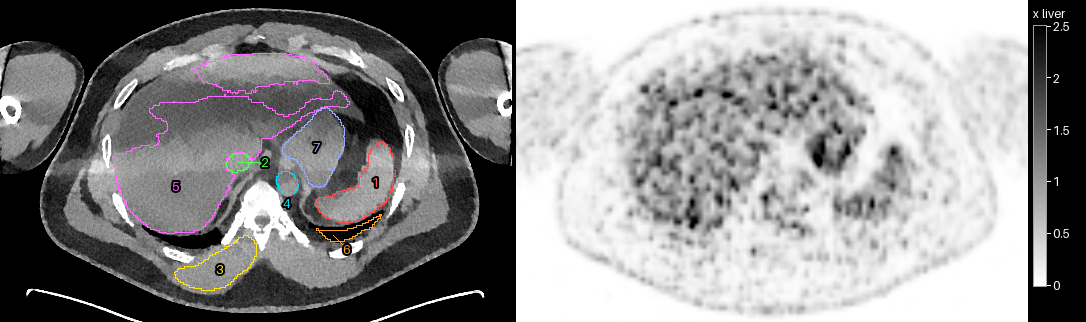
[18F]FDG PET/CT, axial slice; CT on the left, PET in inverted gray scale on the right.
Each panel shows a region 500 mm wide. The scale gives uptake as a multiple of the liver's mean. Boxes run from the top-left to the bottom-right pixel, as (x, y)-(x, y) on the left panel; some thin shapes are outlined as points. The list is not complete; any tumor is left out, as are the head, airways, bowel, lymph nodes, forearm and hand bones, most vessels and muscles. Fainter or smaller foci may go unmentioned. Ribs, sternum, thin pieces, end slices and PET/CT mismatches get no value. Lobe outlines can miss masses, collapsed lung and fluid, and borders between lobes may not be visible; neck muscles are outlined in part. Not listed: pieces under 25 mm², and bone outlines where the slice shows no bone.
Lower chest and upper abdomen.
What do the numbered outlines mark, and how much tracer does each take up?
1: spleen, mean uptake 1.1 times the liver's
2: inferior vena cava, mean uptake 1.1 times the liver's
3: right deep back muscles, mean uptake 0.3 times the liver's
4: aorta, mean uptake 0.9 times the liver's
5: liver, mean uptake on this slice 1.0 times the whole liver's mean
6: left lower lobe
7: stomach, mean uptake 1.4 times the liver's; in or next to it: peak above 2.5 times the liver's mean, the top of the scale
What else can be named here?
Right lower lobe: (158, 231)-(218, 247)
Left deep back muscles: (266, 235)-(339, 282); mean uptake 0.2 times the liver's
Left humerus: (497, 90)-(511, 115); mean uptake 0.2 times the liver's
Right humerus: (0, 94)-(20, 123); mean uptake 0.4 times the liver's
Vertebrae (parts of two levels): (241, 182)-(292, 238) and (256, 234)-(268, 250); mean uptake 0.9 times the liver's
Right ribs: (114, 80)-(136, 108) and (103, 135)-(110, 167) and (114, 194)-(133, 225) and (221, 213)-(243, 244) and (164, 248)-(193, 261)
Left ribs: (351, 52)-(364, 67) and (388, 78)-(404, 101) and (406, 126)-(413, 156) and (388, 183)-(404, 216) and (280, 212)-(308, 243) and (329, 242)-(360, 258)